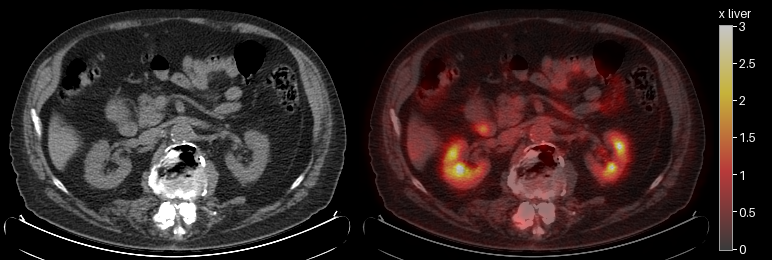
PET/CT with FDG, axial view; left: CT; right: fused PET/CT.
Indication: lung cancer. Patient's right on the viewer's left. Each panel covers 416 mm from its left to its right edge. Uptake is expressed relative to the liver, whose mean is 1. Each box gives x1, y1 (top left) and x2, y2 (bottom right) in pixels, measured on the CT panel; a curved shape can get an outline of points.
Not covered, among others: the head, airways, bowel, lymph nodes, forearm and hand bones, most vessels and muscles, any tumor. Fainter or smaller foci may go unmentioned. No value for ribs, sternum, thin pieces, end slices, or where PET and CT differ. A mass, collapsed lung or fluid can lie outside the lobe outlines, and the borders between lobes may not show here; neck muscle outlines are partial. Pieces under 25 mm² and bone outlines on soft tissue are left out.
Abdomen.
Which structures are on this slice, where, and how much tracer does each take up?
[{"structure": "left kidney", "location": "x1=225 y1=130 x2=269 y2=182", "uptake": "mean uptake 1.5 times the liver's"}, {"structure": "right kidney", "location": "x1=85 y1=141 x2=132 y2=188", "uptake": "mean uptake 1.5 times the liver's"}, {"structure": "liver", "location": "x1=48 y1=114 x2=79 y2=169"}, {"structure": "pancreas", "location": "x1=138 y1=93 x2=162 y2=127", "uptake": "mean uptake 0.5 times the liver's"}, {"structure": "aorta", "location": "x1=170 y1=121 x2=193 y2=142", "uptake": "mean uptake 0.7 times the liver's"}, {"structure": "inferior vena cava", "location": "x1=139 y1=128 x2=157 y2=144"}, {"structure": "portal and splenic vein", "location": "x1=157 y1=97 x2=165 y2=105"}, {"structure": "left deep back muscles", "location": "x1=188 y1=214 x2=223 y2=241", "uptake": "mean uptake 0.2 times the liver's"}, {"structure": "right deep back muscles", "location": "x1=125 y1=212 x2=169 y2=239", "uptake": "mean uptake 0.3 times the liver's"}, {"structure": "left psoas", "location": "x1=207 y1=166 x2=215 y2=191"}, {"structure": "right psoas", "location": "x1=142 y1=180 x2=149 y2=194"}, {"structure": "vertebrae (parts of two levels)", "location": "x1=167 y1=151 x2=177 y2=158 and x1=184 y1=192 x2=193 y2=197 and x1=155 y1=202 x2=168 y2=222 and x1=176 y1=203 x2=195 y2=222 and x1=164 y1=207 x2=174 y2=227 and x1=180 y1=207 x2=188 y2=222 and x1=174 y1=227 x2=183 y2=233"}, {"structure": "right ribs", "location": "x1=32 y1=111 x2=38 y2=131 and x1=53 y1=178 x2=66 y2=192"}, {"structure": "left rib", "location": "x1=291 y1=176 x2=302 y2=188"}]
On PET there is increased uptake at x1=249 y1=164 x2=255 y2=171 and x1=256 y1=142 x2=264 y2=152, in or next to the left kidney (brightest of these: peak above 3 times the liver's mean, the top of the scale). On PET there is increased uptake at x1=90 y1=149 x2=96 y2=158 and x1=94 y1=163 x2=108 y2=176, in or next to the right kidney (brightest of these: peak above 3 times the liver's mean, the top of the scale).